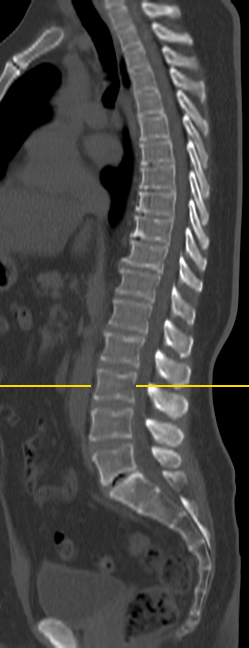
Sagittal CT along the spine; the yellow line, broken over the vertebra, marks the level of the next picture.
The line crosses the L3 vertebral body.
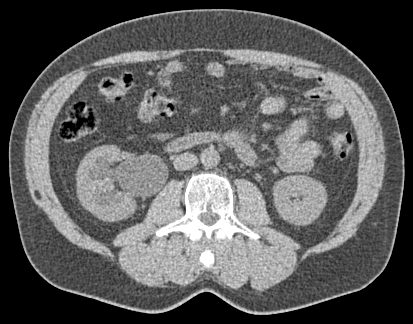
Axial CT, soft-tissue window.
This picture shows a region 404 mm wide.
Cross-sectional areas at the third lumbar vertebra:
Subcutaneous fat: 276 cm²
Skeletal muscle: 185 cm², mean density 41 HU
Visceral fat: 240 cm², mean density -95 HU